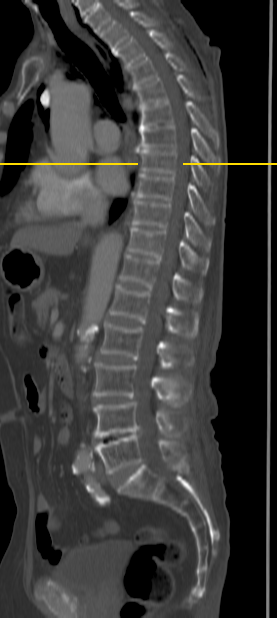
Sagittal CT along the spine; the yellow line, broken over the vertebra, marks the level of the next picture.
The line runs through the body of T8.
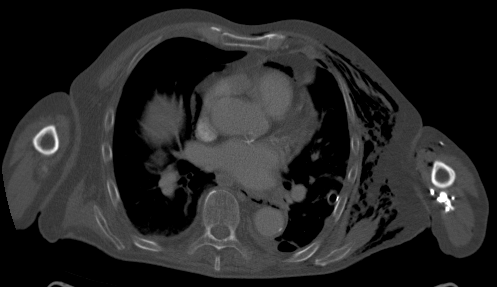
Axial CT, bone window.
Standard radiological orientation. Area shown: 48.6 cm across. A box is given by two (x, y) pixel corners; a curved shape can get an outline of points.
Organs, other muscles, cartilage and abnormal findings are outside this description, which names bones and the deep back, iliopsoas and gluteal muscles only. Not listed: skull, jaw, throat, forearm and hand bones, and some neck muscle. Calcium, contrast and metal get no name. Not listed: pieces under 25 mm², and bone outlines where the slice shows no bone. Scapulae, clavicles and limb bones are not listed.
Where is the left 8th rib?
At (286, 243)-(317, 262).
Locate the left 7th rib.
At (332, 197)-(345, 222).
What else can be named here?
Left 5th rib: (352, 138)-(359, 153)
Left 4th rib: (338, 78)-(353, 119)
Right 5th rib: (104, 110)-(113, 129)
Right 4th rib: (127, 40)-(157, 69)
Right deep back muscles: (175, 247)-(213, 265)
Right 6th rib: (101, 144)-(111, 162)
Sternum: (221, 31)-(270, 47)
Right 7th rib: (107, 180)-(119, 208)
T8 vertebra: (188, 189)-(251, 259)
Left deep back muscles: (223, 251)-(265, 268)
Right 8th rib: (134, 237)-(161, 251)
Left 6th rib: (348, 167)-(356, 182)
Part of T7: (215, 255)-(219, 270)